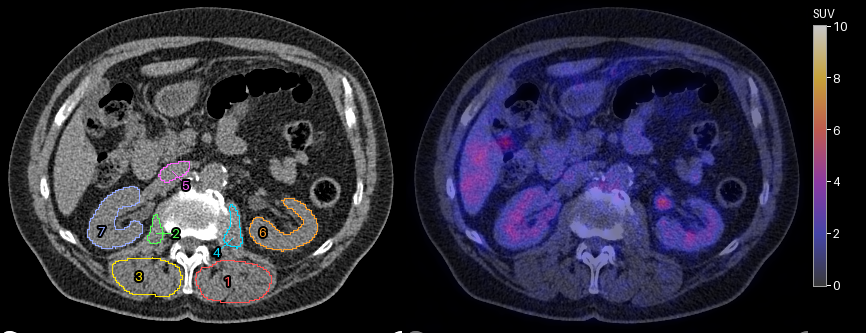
18F-FDG PET/CT, axial view; CT on the left, PET fused with CT on the right.
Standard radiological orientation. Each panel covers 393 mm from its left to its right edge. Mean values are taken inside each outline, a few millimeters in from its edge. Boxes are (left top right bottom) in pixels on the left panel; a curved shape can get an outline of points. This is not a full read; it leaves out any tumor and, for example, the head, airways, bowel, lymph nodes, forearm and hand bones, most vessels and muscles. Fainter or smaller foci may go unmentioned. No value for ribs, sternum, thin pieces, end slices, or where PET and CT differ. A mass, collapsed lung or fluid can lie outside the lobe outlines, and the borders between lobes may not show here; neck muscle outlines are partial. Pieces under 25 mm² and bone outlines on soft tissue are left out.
Abdominal level.
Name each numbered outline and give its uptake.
1: left deep back muscles, SUVmean 0.7
2: right psoas, SUVmean 1.1
3: right deep back muscles, SUVmean 0.6
4: left psoas, SUVmean 1.2
5: inferior vena cava, SUVmean 2.0
6: left kidney, SUVmean 2.5
7: right kidney, SUVmean 2.8
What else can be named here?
Gallbladder: outline 103,81 106,83 106,88 95,101 94,113 89,117 81,116 79,107 92,96
Liver: (53 110 95 214) and (141 58 197 76); SUVmean 2.5
Pancreas: (152 130 188 160); SUVmean 1.6
Stomach: (155 80 199 116); SUVmean 1.6
Aorta: (200 163 228 188); SUVmean 2.0
Vertebrae (parts of two levels): (178 189 224 213) and (166 221 214 239) and (170 243 180 259) and (198 246 209 265) and (176 252 202 293)
Right ribs: (56 107 64 123) and (41 178 48 197) and (59 230 74 242)
Left ribs: (353 181 362 203) and (313 238 331 254)
On PET there is increased uptake at (252 199 260 205), in or next to the left kidney (peak SUV 5.0 in this picture).
There is also increased uptake at (69 152 76 162) (peak SUV 4.4 in this picture).